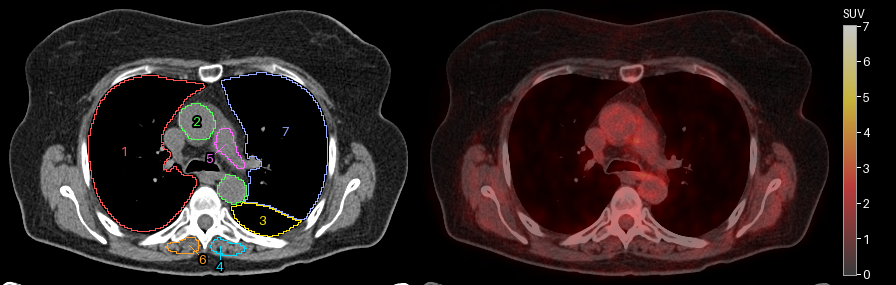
[18F]FDG PET/CT, axial view; CT on the left, PET fused with CT on the right.
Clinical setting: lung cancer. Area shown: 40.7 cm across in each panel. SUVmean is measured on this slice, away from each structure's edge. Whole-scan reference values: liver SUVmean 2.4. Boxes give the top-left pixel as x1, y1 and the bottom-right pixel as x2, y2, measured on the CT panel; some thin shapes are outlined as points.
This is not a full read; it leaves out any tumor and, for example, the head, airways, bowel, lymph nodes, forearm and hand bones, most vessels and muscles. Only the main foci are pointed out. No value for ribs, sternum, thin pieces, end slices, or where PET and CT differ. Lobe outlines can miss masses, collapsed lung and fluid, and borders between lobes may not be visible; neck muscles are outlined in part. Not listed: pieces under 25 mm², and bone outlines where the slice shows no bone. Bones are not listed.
Thoracic level.
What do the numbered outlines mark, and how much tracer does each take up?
1: right upper lobe, SUVmean about 0.4, well below the liver
2: aorta, SUVmean about 1.8, below the liver
3: left lower lobe, SUVmean about 0.6, well below the liver
4: left deep back muscles, SUVmean about 0.9
5: pulmonary artery
6: right deep back muscles, SUVmean about 1.0
7: left upper lobe, SUVmean about 0.4, well below the liver